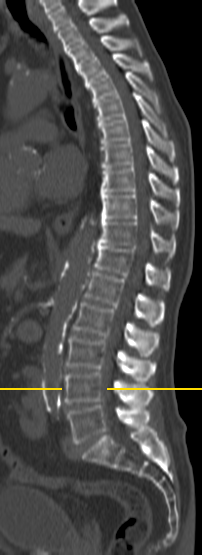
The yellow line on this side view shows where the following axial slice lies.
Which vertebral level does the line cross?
The line runs through the body of L4.
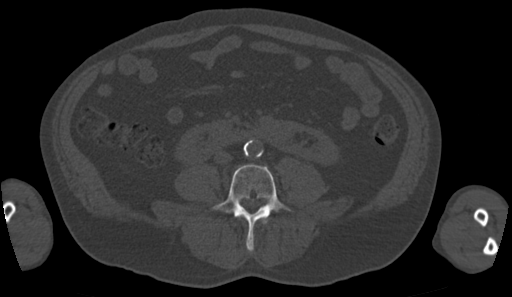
Transverse CT slice, bone window.
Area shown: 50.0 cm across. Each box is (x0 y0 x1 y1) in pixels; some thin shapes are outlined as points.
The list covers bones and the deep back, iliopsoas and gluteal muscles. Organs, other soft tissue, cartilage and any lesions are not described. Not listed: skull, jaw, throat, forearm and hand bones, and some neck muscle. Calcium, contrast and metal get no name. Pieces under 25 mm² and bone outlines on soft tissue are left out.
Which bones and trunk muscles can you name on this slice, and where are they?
L4 vertebra at outline 243,165 267,167 273,176 277,200 288,208 271,209 267,216 254,222 251,250 246,246 249,222 242,215 214,209 228,198 232,176. The left deep back muscles are at (257 214 316 264). Right deep back muscles at (184 214 245 266). The left psoas is at (278 157 322 203). The right psoas is at (177 165 220 201).